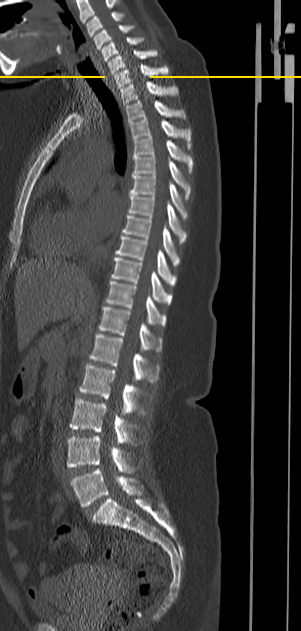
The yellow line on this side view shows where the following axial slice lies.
The slice is at C7.
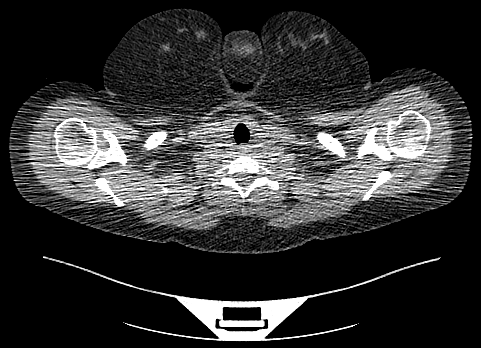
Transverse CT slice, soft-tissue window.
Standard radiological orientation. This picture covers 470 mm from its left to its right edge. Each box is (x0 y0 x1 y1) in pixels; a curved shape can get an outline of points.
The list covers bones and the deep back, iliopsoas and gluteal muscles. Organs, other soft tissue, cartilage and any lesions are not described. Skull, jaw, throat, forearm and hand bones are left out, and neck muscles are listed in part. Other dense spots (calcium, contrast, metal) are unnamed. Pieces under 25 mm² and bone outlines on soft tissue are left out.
| Structure | Location |
|---|---|
| C7 vertebra | (217 157 266 173) and (221 178 243 194) and (246 181 265 193) |
| part of T1 | (257 178 277 190) |
| left clavicle | (317 133 345 156) |
| right clavicle | (144 131 166 149) |
| left humerus | (386 111 430 158) |
| right humerus | (54 118 97 165) |
| left scapula | (357 127 395 160) and (364 171 390 198) |
| right scapula | (86 130 126 168) and (95 177 122 205) |
| left deep back muscles (part) | (250 189 277 214) |
| right deep back muscles (part) | (210 188 239 211) |